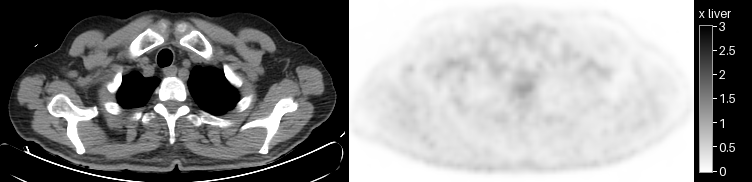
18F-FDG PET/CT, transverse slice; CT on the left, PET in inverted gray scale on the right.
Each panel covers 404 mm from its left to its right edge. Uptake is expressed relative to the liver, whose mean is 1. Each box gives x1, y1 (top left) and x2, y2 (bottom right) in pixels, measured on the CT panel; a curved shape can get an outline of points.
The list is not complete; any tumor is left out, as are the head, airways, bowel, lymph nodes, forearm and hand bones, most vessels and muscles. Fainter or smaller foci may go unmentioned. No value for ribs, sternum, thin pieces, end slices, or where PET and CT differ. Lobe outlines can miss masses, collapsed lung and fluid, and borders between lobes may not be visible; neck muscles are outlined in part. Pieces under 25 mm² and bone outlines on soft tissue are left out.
Level of the thoracic inlet.
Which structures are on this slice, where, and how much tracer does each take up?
[{"structure": "left upper lobe", "location": "x1=188 y1=67 x2=237 y2=113", "uptake": "mean uptake 0.3 times the liver's"}, {"structure": "right upper lobe", "location": "x1=118 y1=72 x2=158 y2=108", "uptake": "mean uptake 0.3 times the liver's"}, {"structure": "left deep back muscles", "location": "x1=176 y1=118 x2=198 y2=141", "uptake": "mean uptake 0.3 times the liver's"}, {"structure": "right deep back muscles", "location": "x1=143 y1=115 x2=166 y2=138", "uptake": "mean uptake 0.4 times the liver's"}, {"structure": "left clavicle", "location": "x1=180 y1=31 x2=214 y2=57", "uptake": "mean uptake 0.4 times the liver's"}, {"structure": "right clavicle", "location": "x1=128 y1=29 x2=163 y2=56", "uptake": "mean uptake 0.5 times the liver's"}, {"structure": "left scapula", "location": "outline 283,98 291,98 296,103 296,108 282,115 267,151 261,152 267,137 266,128 247,125 267,116", "uptake": "mean uptake 0.3 times the liver's"}, {"structure": "right scapula", "location": "outline 59,93 65,94 79,108 95,107 97,110 94,116 80,121 76,127 77,136 84,149 81,153 67,135 67,120 52,115 48,109 51,99", "uptake": "mean uptake 0.5 times the liver's"}, {"structure": "sternum", "location": "x1=180 y1=25 x2=185 y2=32"}, {"structure": "vertebrae (parts of two levels)", "location": "x1=159 y1=78 x2=185 y2=100 and x1=156 y1=105 x2=164 y2=109 and x1=179 y1=106 x2=187 y2=111 and outline 155,107 172,115 175,115 179,111 187,110 186,113 181,114 174,121 172,142 170,141 168,123 165,117 155,110 and x1=142 y1=113 x2=153 y2=121 and x1=188 y1=115 x2=200 y2=125", "uptake": "mean uptake 0.9 times the liver's"}, {"structure": "right ribs", "location": "x1=108 y1=72 x2=121 y2=92 and x1=106 y1=103 x2=119 y2=113"}, {"structure": "left ribs", "location": "x1=224 y1=66 x2=240 y2=86 and x1=237 y1=97 x2=250 y2=111 and x1=201 y1=114 x2=229 y2=126"}]